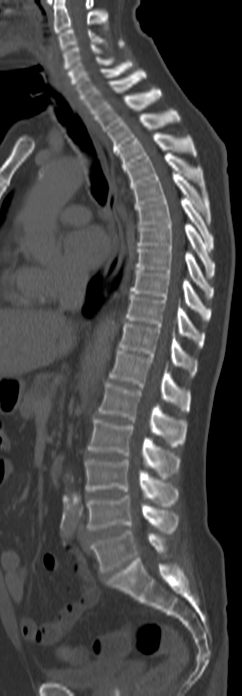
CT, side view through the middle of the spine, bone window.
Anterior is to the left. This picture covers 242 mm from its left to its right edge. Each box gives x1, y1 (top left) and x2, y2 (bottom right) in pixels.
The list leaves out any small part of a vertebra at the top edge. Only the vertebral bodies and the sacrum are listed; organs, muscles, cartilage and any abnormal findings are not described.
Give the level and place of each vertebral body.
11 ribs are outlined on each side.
Numbering runs down from C1 and counts 12 vertebrae as thoracic, with or without ribs. That leaves five lumbar vertebrae above the sacrum. Other ways of numbering can give other names.
The vertebral bodies shown are:
C2: x1=53 y1=0 x2=70 y2=32 (cut by the top edge)
C3: x1=60 y1=31 x2=76 y2=45
C4: x1=64 y1=48 x2=79 y2=66
C5: x1=70 y1=65 x2=85 y2=80
C6: x1=78 y1=79 x2=94 y2=94
C7: x1=87 y1=93 x2=103 y2=112
T1: x1=98 y1=107 x2=118 y2=127
T2: x1=109 y1=125 x2=131 y2=145
T3: x1=119 y1=142 x2=143 y2=163
T4: x1=127 y1=161 x2=154 y2=182
T5: x1=136 y1=181 x2=163 y2=203
T6: x1=139 y1=204 x2=169 y2=224
T7: x1=141 y1=228 x2=172 y2=245
T8: x1=139 y1=250 x2=170 y2=269
T9: x1=136 y1=273 x2=169 y2=296
T10: x1=128 y1=297 x2=164 y2=323
T11: x1=122 y1=324 x2=157 y2=353
T12: x1=113 y1=354 x2=147 y2=383
L1: x1=101 y1=384 x2=139 y2=416
L2: x1=91 y1=421 x2=132 y2=452
L3: x1=86 y1=460 x2=127 y2=488
L4: x1=89 y1=498 x2=130 y2=527
L5: x1=95 y1=532 x2=135 y2=569
Sacrum and coccyx: x1=106 y1=558 x2=209 y2=695